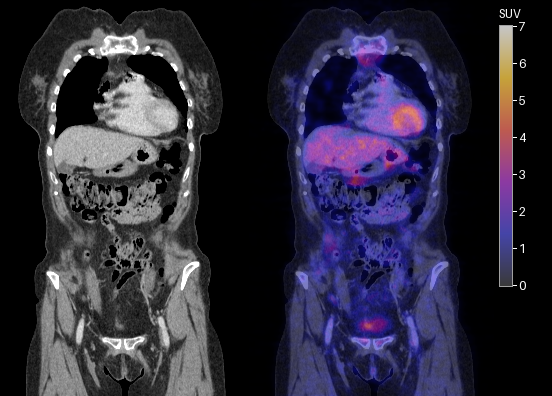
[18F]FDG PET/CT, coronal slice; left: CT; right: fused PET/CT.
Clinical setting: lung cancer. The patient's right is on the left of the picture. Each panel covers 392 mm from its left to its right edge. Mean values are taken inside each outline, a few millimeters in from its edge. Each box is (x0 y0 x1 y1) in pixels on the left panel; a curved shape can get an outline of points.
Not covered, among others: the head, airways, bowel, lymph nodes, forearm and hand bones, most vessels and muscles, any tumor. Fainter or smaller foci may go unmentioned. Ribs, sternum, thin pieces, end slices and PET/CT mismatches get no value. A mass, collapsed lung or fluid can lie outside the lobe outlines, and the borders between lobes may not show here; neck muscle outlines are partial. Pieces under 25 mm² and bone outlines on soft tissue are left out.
The plane lies in the front part of the trunk.
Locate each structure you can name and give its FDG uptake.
The gallbladder is at (56 160 74 172), SUVmean about 1.9. Liver, (53 126 149 168), SUVmean about 2.6. Right middle lobe, (56 87 96 135), SUVmean about 0.4. Left upper lobe outline 139,54 160,56 172,67 186,100 185,116 160,84 129,65 127,61 129,57 and (185 120 186 129): SUVmean about 0.4. The right upper lobe is at (61 56 106 89), SUVmean about 0.4. Stomach, outline 143,144 151,145 158,152 153,161 146,164 137,164 134,170 116,176 98,176 92,173 93,169 113,165 123,160 132,163 133,152, SUVmean about 2.3. Myocardium (145 96 179 132): SUVmean about 3.6. Right atrium: (94 103 100 108). Left ventricle, (155 105 174 128), SUVmean about 3.7. Right ventricle, (105 79 158 136), SUVmean about 1.8. Left external iliac or femoral artery at (158 315 168 344). Right external iliac or femoral artery: (76 319 83 343). The left femoral vein is at (157 327 161 340). Left gluteus minimus: (186 276 193 290). Left iliopsoas (166 276 186 339): SUVmean about 0.8. Right iliopsoas, (58 291 74 334), SUVmean about 0.6. Left ilium outline 191,261 198,261 198,265 189,272 185,279 184,288 180,289 183,269: SUVmean about 1.3. Left pubic bone near the pubic tubercle (124 336 143 350): SUVmean about 2.0. The right pubic bone near the pubic tubercle is at (101 337 120 348). Right ilium at (47 270 57 288). The sternum is at (101 36 136 53). Right ribs at (73 54 79 60) and (63 68 69 75) and (54 85 58 93) and (51 102 55 110) and (49 124 53 133) and (47 146 50 153) and (49 171 55 181). The left ribs are at (152 51 162 55) and (171 62 177 69) and (180 81 184 89) and (187 99 191 105) and (187 118 191 127) and (189 142 193 149) and (183 167 188 180).